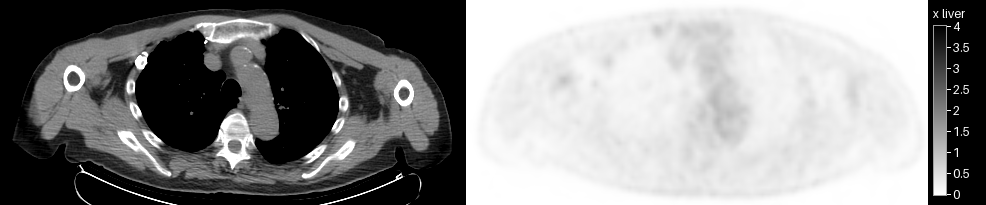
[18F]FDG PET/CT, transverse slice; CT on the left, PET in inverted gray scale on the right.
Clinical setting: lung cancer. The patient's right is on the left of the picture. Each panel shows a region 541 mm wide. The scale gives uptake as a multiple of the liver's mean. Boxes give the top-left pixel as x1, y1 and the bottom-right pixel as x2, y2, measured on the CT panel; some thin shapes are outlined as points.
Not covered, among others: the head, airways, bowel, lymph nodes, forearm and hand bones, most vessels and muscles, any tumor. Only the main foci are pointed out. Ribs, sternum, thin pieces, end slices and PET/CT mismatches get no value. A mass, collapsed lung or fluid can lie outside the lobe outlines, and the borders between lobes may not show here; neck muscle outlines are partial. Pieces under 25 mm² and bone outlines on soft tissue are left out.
Thoracic level.
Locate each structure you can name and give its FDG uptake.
| Structure | Location | Uptake |
|---|---|---|
| left lower lobe | x1=256 y1=139 x2=309 y2=163 | mean uptake 0.4 times the liver's |
| left upper lobe | x1=266 y1=30 x2=338 y2=149 | mean uptake 0.2 times the liver's |
| right upper lobe | x1=136 y1=32 x2=236 y2=150 | mean uptake 0.2 times the liver's |
| aorta | x1=237 y1=62 x2=278 y2=140 | mean uptake 0.8 times the liver's |
| left deep back muscles | x1=236 y1=161 x2=257 y2=176 | mean uptake 0.4 times the liver's |
| right deep back muscles | x1=202 y1=158 x2=227 y2=174 | mean uptake 0.4 times the liver's |
| left humerus | x1=394 y1=80 x2=413 y2=105 | mean uptake 0.3 times the liver's |
| right humerus | x1=64 y1=66 x2=83 y2=91 | mean uptake 0.3 times the liver's |
| left scapula | outline 349,141 353,142 353,146 342,159 330,159 311,176 303,176 318,168 329,156 337,152 | - |
| right scapula | outline 122,131 129,131 169,174 161,172 145,153 136,151 125,144 119,134 | - |
| sternum | x1=212 y1=18 x2=271 y2=42 | - |
| vertebrae (parts of two levels) | x1=223 y1=113 x2=245 y2=125 and x1=217 y1=124 x2=249 y2=167 | - |
| right ribs | x1=136 y1=55 x2=145 y2=67 and x1=127 y1=81 x2=134 y2=93 and x1=130 y1=103 x2=140 y2=118 and x1=143 y1=131 x2=160 y2=147 and x1=215 y1=132 x2=221 y2=145 | - |
| left ribs | x1=302 y1=34 x2=318 y2=50 and x1=333 y1=73 x2=339 y2=85 and x1=339 y1=97 x2=347 y2=110 and x1=332 y1=119 x2=343 y2=132 and x1=248 y1=136 x2=254 y2=148 and x1=304 y1=146 x2=324 y2=162 | - |